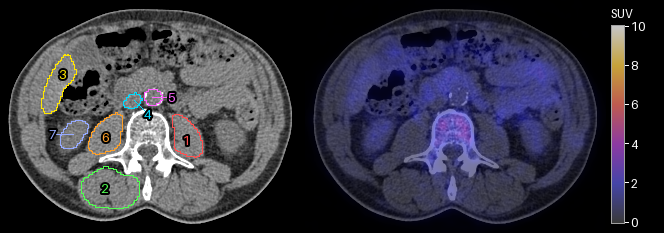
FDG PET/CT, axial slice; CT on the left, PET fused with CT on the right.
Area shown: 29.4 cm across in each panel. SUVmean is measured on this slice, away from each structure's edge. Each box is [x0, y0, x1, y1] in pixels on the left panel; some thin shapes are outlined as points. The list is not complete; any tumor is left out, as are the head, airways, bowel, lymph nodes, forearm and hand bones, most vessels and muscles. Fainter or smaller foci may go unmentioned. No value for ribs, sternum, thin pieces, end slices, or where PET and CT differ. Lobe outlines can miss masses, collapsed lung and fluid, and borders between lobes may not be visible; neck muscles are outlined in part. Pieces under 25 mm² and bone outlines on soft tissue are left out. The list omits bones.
Abdominal level.
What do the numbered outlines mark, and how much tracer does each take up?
1: left psoas, SUVmean about 0.6
2: right deep back muscles, SUVmean about 0.5
3: liver, SUVmean about 1.3
4: inferior vena cava
5: aorta, SUVmean about 1.2
6: right psoas, SUVmean about 0.6
7: right kidney
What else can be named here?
Gallbladder: [69, 38, 96, 68]; SUVmean about 1.3
Left kidney: [215, 120, 244, 151]
Left deep back muscles: [155, 169, 214, 210]; SUVmean about 0.4